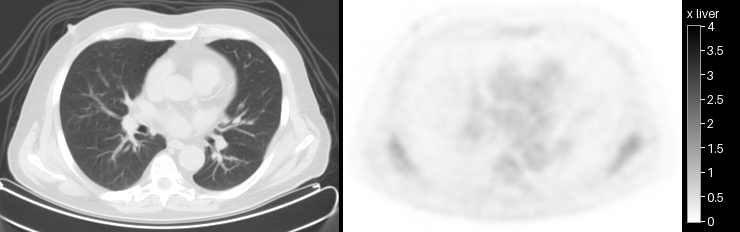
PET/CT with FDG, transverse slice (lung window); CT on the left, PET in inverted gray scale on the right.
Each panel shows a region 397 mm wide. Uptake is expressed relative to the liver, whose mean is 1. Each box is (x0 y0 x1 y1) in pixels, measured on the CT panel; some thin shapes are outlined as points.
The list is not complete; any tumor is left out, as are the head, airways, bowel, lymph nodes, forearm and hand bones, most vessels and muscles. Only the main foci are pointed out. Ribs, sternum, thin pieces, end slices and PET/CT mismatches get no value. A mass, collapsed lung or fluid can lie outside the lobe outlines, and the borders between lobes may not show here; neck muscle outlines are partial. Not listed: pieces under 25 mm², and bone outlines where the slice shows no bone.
Thoracic level.
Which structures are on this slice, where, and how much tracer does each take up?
Anatomy and uptake:
Left lower lobe: (192 144 263 190); mean uptake 0.2 times the liver's
Right lower lobe: (64 126 166 190); mean uptake 0.3 times the liver's
Right middle lobe: (59 39 168 131); mean uptake 0.2 times the liver's
Left upper lobe: (206 39 281 154); mean uptake 0.2 times the liver's
Right upper lobe: (124 37 173 47)
Left atrium: (167 114 187 132)
Right atrium: (146 63 169 95); mean uptake 0.6 times the liver's
Aorta: (163 76 191 100) and (178 145 204 170); mean uptake 0.8 times the liver's
Junction of the right ventricular outflow tract and the main pulmonary artery: (185 59 220 93); mean uptake 0.6 times the liver's
Pulmonary artery: (218 141 224 148)
Left deep back muscles: (168 196 199 209); mean uptake 0.3 times the liver's
Right deep back muscles: (133 195 159 209)
Left scapula: (295 136 313 151)
Right scapula: (28 155 64 179)
Sternum: (150 25 194 39)
Vertebrae (parts of two levels): outline 163,155 170,158 175,166 175,182 191,191 193,198 188,199 175,192 167,195 154,192 135,200 136,193 152,182 153,162 and (160 196 167 204); mean uptake 0.7 times the liver's
Right ribs: (53 71 66 104) and outline 59,133 61,133 63,137 76,174 72,171 63,156 58,140 and (104 186 141 199)
Left ribs: (242 33 248 38) and (270 54 283 73) and (281 99 288 125) and outline 269,157 271,158 261,175 244,191 228,198 212,197 243,184 and (178 175 183 183) and (198 195 210 197)